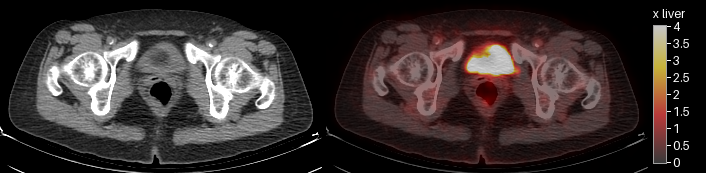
18F-FDG PET/CT, transverse slice; left: CT; right: fused PET/CT.
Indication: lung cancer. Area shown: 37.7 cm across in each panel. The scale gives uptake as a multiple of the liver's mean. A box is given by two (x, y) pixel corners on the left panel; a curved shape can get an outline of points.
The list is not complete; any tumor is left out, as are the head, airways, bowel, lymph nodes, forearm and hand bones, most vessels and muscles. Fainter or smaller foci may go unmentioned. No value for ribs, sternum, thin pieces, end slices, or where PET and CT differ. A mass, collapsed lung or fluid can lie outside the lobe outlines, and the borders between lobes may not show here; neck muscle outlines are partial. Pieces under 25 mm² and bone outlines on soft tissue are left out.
Pelvis.
[{"structure": "bladder", "location": "(138, 43)-(186, 72)", "uptake": "peak above the display maximum of 4 x liver"}, {"structure": "left femoral artery", "location": "(209, 40)-(216, 46)"}, {"structure": "right femoral artery", "location": "(107, 37)-(114, 44)"}, {"structure": "left gluteus maximus", "location": "(175, 104)-(281, 145)", "uptake": "about 0.2 x liver"}, {"structure": "right gluteus maximus", "location": "outline (42, 89) (98, 124) (136, 130) (140, 134) (139, 139) (132, 141) (94, 135) (45, 117) (37, 103)", "uptake": "about 0.2 x liver"}, {"structure": "right gluteus medius", "location": "(46, 61)-(49, 68)"}, {"structure": "left iliopsoas muscle", "location": "(219, 36)-(245, 55)", "uptake": "about 0.3 x liver"}, {"structure": "right iliopsoas muscle", "location": "(80, 31)-(102, 47)", "uptake": "about 0.4 x liver"}, {"structure": "left acetabulum, superior pubic ramus and ischium", "location": "outline (188, 44) (210, 55) (219, 56) (211, 69) (211, 80) (232, 95) (227, 111) (220, 120) (210, 113) (206, 68) (201, 62) (193, 63) (189, 60)", "uptake": "about 0.4 x liver"}, {"structure": "right acetabulum, superior pubic ramus and ischium", "location": "outline (132, 42) (137, 44) (133, 58) (129, 61) (121, 60) (115, 67) (108, 111) (101, 115) (94, 113) (88, 91) (107, 81) (111, 74) (104, 52) (122, 48)", "uptake": "about 0.5 x liver"}, {"structure": "left femur", "location": "(215, 57)-(274, 107)", "uptake": "about 0.3 x liver"}, {"structure": "right femur", "location": "(47, 52)-(107, 94)", "uptake": "about 0.3 x liver"}]